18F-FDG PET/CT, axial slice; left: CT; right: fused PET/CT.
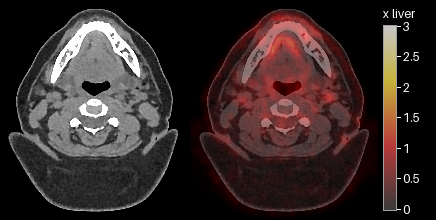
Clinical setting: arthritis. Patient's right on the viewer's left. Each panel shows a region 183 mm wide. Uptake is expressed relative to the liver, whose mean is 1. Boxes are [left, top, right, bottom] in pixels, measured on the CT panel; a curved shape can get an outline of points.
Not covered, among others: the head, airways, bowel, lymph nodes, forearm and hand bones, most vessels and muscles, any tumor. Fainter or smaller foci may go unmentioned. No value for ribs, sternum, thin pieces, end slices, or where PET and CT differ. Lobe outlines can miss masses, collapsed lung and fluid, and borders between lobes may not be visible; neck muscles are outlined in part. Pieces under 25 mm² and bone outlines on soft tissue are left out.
Level of the upper cervical spine.
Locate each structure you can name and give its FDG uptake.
Structures:
- Cervical vertebrae (parts of two levels): [89, 100, 100, 105] and [76, 105, 109, 117] and [70, 117, 80, 127] and [107, 117, 117, 127] and [82, 126, 103, 134]